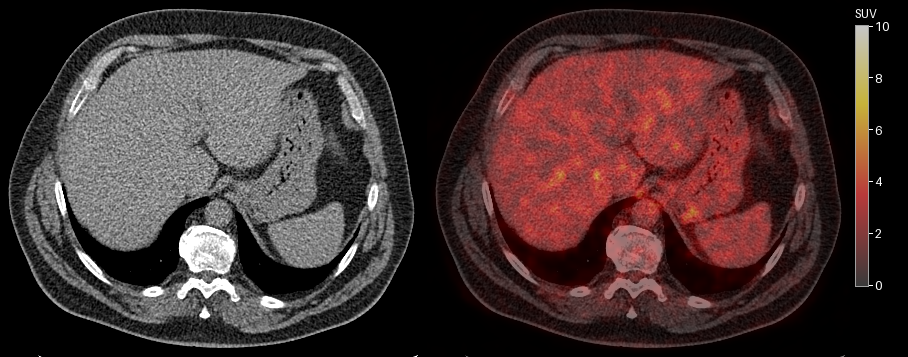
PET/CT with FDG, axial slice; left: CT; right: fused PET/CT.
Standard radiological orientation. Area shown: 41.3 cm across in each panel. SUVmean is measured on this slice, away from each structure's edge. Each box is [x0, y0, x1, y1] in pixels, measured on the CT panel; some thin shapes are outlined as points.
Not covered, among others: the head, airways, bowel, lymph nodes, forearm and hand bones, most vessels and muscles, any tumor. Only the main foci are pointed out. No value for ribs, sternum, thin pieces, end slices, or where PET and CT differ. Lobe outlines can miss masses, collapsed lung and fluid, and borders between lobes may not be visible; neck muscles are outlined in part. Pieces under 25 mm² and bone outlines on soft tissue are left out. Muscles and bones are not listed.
Lower chest and upper abdomen.
[{"structure": "liver", "location": "[64, 49, 306, 248]", "uptake": "SUVmean 2.7"}, {"structure": "left lower lobe", "location": "outline 236,213 266,256 283,266 296,269 325,266 346,248 350,240 352,242 319,282 289,293 269,293 246,273 241,262", "uptake": "SUVmean 0.7, well below the liver"}, {"structure": "right lower lobe", "location": "outline 200,198 208,200 186,215 174,268 160,282 146,285 124,282 107,273 79,242 67,208 78,225 99,244 119,252 135,252 146,249 158,239 164,224 176,210", "uptake": "SUVmean 0.7, well below the liver"}, {"structure": "spleen", "location": "[267, 201, 343, 266]", "uptake": "SUVmean 2.5, similar to the liver"}, {"structure": "stomach", "location": "[232, 89, 323, 220]", "uptake": "SUVmean 2.7; within 1 cm of its outline or inside it: peak SUV 5.7 in this picture"}, {"structure": "aorta", "location": "[204, 200, 232, 226]", "uptake": "SUVmean 2.9, similar to the liver"}, {"structure": "inferior vena cava", "location": "[181, 178, 195, 191]"}, {"structure": "portal and splenic vein", "location": "[192, 129, 200, 140]"}]